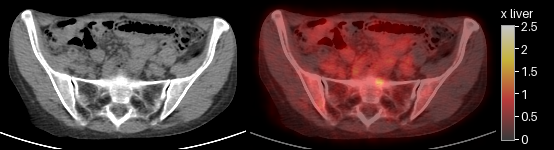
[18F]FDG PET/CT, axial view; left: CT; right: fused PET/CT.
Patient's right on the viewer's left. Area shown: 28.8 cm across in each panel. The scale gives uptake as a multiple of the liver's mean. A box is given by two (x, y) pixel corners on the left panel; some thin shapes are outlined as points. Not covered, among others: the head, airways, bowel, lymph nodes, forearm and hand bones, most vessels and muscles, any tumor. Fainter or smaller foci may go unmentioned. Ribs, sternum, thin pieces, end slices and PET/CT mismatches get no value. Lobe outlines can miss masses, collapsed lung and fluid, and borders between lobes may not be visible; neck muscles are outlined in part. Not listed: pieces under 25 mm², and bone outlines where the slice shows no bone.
The slice passes through the pelvis.
On this slice:
- Left iliac artery: (149, 56)-(159, 64)
- Right iliac artery: (71, 59)-(84, 67)
- Left iliac vein: (150, 66)-(164, 75)
- Right iliac vein: (76, 64)-(86, 73)
- Left deep back muscles: (122, 121)-(144, 132)
- Right deep back muscles: (89, 118)-(112, 131); mean uptake 0.4 times the liver's
- Left gluteus maximus: outline (207, 100) (210, 101) (209, 106) (202, 114) (182, 123) (161, 128) (180, 111); mean uptake 0.3 times the liver's
- Right gluteus maximus: outline (37, 95) (63, 110) (75, 125) (67, 125) (56, 118) (39, 103)
- Left gluteus medius: outline (226, 40) (232, 43) (233, 54) (219, 87) (180, 106) (192, 86) (216, 61); mean uptake 0.3 times the liver's
- Right gluteus medius: outline (16, 35) (22, 39) (26, 52) (53, 88) (56, 100) (38, 92) (22, 74) (12, 45); mean uptake 0.4 times the liver's
- Right gluteus minimus: (22, 26)-(36, 61)
- Left iliopsoas: outline (208, 38) (205, 59) (186, 75) (176, 75) (172, 66) (161, 64) (156, 58) (163, 48) (169, 47) (177, 54) (175, 64) (182, 64) (198, 55); mean uptake 0.3 times the liver's
- Right iliopsoas: (39, 37)-(80, 71); mean uptake 0.4 times the liver's
- Left ilium: outline (215, 19) (223, 20) (228, 27) (218, 37) (211, 61) (192, 82) (177, 105) (160, 120) (169, 81) (191, 75) (207, 58); mean uptake 0.6 times the liver's
- Right ilium: outline (24, 11) (31, 14) (39, 49) (46, 62) (56, 71) (72, 78) (70, 82) (74, 108) (79, 120) (64, 106) (48, 73) (35, 55) (27, 26) (21, 18); mean uptake 0.8 times the liver's
- Sacrum: (72, 76)-(168, 127); mean uptake 0.6 times the liver's